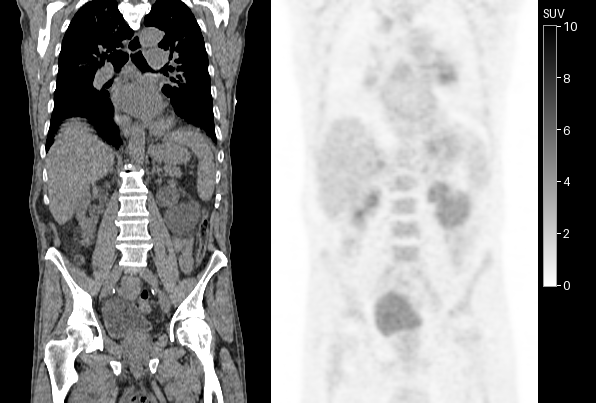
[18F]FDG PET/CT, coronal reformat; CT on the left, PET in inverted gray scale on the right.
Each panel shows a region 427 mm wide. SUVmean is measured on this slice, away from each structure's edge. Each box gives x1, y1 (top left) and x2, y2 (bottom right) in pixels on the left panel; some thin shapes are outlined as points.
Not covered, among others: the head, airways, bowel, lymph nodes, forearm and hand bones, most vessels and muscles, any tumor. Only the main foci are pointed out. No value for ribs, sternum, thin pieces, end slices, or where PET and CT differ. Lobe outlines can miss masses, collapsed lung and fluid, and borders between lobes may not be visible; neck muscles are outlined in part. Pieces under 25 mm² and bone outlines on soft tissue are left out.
The plane lies in the middle of the trunk.
The left adrenal gland is at x1=151 y1=161 x2=160 y2=175. Right adrenal gland at x1=106 y1=161 x2=113 y2=173. Urinary bladder x1=103 y1=302 x2=151 y2=336: peak SUV 4.8 in this picture. The right kidney is at x1=76 y1=191 x2=97 y2=233, SUVmean 2.4. The liver is at x1=46 y1=131 x2=113 y2=224, SUVmean 1.8. The left lower lobe is at outline 186,112 191,112 204,120 212,120 216,141 213,141 200,128 180,117, SUVmean 0.4. Right lower lobe, x1=49 y1=90 x2=113 y2=130 and x1=45 y1=133 x2=49 y2=151, SUVmean 0.6. Right middle lobe, x1=53 y1=79 x2=100 y2=104, SUVmean 0.5. Left upper lobe x1=145 y1=0 x2=212 y2=119: SUVmean 0.6. Right upper lobe, x1=56 y1=0 x2=132 y2=85, SUVmean 0.5. Pancreas x1=163 y1=167 x2=180 y2=175: SUVmean 1.6. Spleen, outline 177,131 198,133 212,154 214,179 211,196 207,200 203,200 197,190 199,159 196,154 187,145 177,141 163,140 166,135, SUVmean 1.5. The stomach is at x1=151 y1=142 x2=190 y2=164, SUVmean 2.2. Myocardium at x1=149 y1=116 x2=171 y2=134. The left atrium is at x1=112 y1=82 x2=160 y2=119, SUVmean 1.6. Aorta x1=128 y1=126 x2=144 y2=164 and x1=141 y1=28 x2=162 y2=46: SUVmean 1.6. Left iliac vein, x1=141 y1=268 x2=156 y2=284 and x1=159 y1=292 x2=169 y2=312, SUVmean 1.6. Right iliac vein x1=101 y1=264 x2=120 y2=297: SUVmean 1.5. Pulmonary artery, x1=100 y1=69 x2=113 y2=81 and x1=148 y1=49 x2=160 y2=63, SUVmean 1.7. Left gluteus medius x1=216 y1=268 x2=230 y2=323: SUVmean 0.6. Right gluteus medius, x1=41 y1=262 x2=60 y2=340, SUVmean 0.6. Left gluteus minimus x1=204 y1=279 x2=220 y2=329: SUVmean 0.6. Right gluteus minimus, outline 61,277 66,281 72,294 73,303 61,331 53,336 65,303 64,294 60,286, SUVmean 0.7. Left iliopsoas outline 149,197 154,202 158,216 168,236 174,257 174,265 176,266 177,280 181,281 186,277 195,277 207,264 204,275 180,303 172,301 154,267 153,238 149,228 151,216 147,207: SUVmean 0.7. Right iliopsoas outline 112,195 114,195 117,202 114,217 116,227 114,238 115,254 99,288 94,293 89,293 72,278 65,265 65,259 82,272 89,276 92,275 93,247 96,245 101,219: SUVmean 0.7. Left ilium and acetabulum, outline 214,249 223,253 225,265 221,265 214,271 204,285 201,294 203,318 201,320 189,318 183,323 179,323 173,330 173,340 170,340 170,324 175,311 205,275, SUVmean 1.3. The left inferior pubic (ischiopubic) ramus is at x1=148 y1=358 x2=158 y2=372, SUVmean 1.3. Right ilium and acetabulum, outline 49,247 55,247 69,275 87,292 91,302 92,316 99,328 102,350 98,348 89,350 89,345 94,336 83,325 70,325 68,323 68,319 73,312 73,292 56,264 49,258 45,258, SUVmean 1.2. Right inferior pubic (ischiopubic) ramus at x1=110 y1=360 x2=120 y2=374. Left femur x1=177 y1=319 x2=222 y2=402: SUVmean 1.0. The right femur is at x1=45 y1=322 x2=92 y2=402, SUVmean 1.0. The left scapula is at x1=192 y1=0 x2=228 y2=27, SUVmean 1.1. Right scapula, outline 49,0 59,0 63,5 54,11 50,19 48,42 40,57 37,50 38,36 40,28 45,27 46,6, SUVmean 1.1. Vertebrae (parts of 7 levels), x1=136 y1=4 x2=143 y2=6 and x1=123 y1=9 x2=143 y2=27 and x1=131 y1=26 x2=136 y2=29 and x1=119 y1=172 x2=146 y2=190 and x1=118 y1=197 x2=147 y2=215 and x1=115 y1=217 x2=149 y2=239 and x1=116 y1=244 x2=151 y2=265, SUVmean 2.2. The right ribs are at x1=76 y1=0 x2=86 y2=8 and x1=118 y1=4 x2=121 y2=10 and x1=61 y1=21 x2=68 y2=31 and x1=55 y1=45 x2=60 y2=55 and x1=53 y1=66 x2=57 y2=76 and x1=49 y1=81 x2=55 y2=93 and x1=48 y1=99 x2=52 y2=111 and x1=44 y1=122 x2=48 y2=134 and x1=40 y1=146 x2=44 y2=158 and x1=43 y1=169 x2=45 y2=181 and x1=44 y1=195 x2=48 y2=201. The left ribs are at x1=182 y1=0 x2=191 y2=6 and x1=145 y1=4 x2=149 y2=12 and x1=197 y1=21 x2=205 y2=31 and x1=205 y1=43 x2=210 y2=55 and x1=208 y1=66 x2=212 y2=76 and x1=210 y1=86 x2=215 y2=98 and x1=213 y1=107 x2=219 y2=119 and x1=215 y1=127 x2=221 y2=140 and x1=218 y1=152 x2=223 y2=162 and x1=216 y1=171 x2=219 y2=181 and x1=215 y1=193 x2=220 y2=207.
Increased uptake in or close to the urinary bladder lies at x1=111 y1=296 x2=135 y2=329, x1=119 y1=300 x2=122 y2=306 and x1=137 y1=321 x2=143 y2=325; brightest of these: peak SUV 4.8 in this picture. On PET there is increased uptake at x1=86 y1=212 x2=90 y2=215, in or next to the right kidney (peak SUV 4.5 in this picture).
There is a focus of increased uptake in the chest, left of the midline (peak SUV 4.2 in this picture), at x1=159 y1=62 x2=184 y2=83. A focus of increased uptake lies in the right lung field, in or next to the right upper lobe, at x1=115 y1=21 x2=118 y2=23; peak SUV 2.7 in this picture.
Further areas of uptake in the abdomen or pelvis: x1=100 y1=197 x2=104 y2=200 and x1=99 y1=202 x2=102 y2=205; brightest of these: peak SUV 4.2 in this picture.